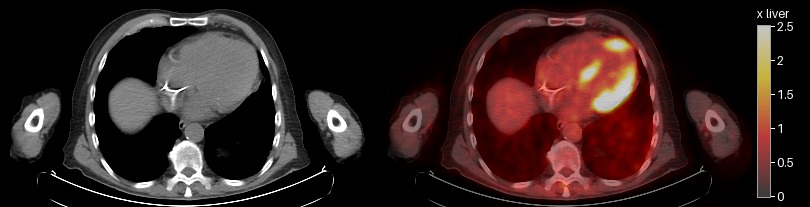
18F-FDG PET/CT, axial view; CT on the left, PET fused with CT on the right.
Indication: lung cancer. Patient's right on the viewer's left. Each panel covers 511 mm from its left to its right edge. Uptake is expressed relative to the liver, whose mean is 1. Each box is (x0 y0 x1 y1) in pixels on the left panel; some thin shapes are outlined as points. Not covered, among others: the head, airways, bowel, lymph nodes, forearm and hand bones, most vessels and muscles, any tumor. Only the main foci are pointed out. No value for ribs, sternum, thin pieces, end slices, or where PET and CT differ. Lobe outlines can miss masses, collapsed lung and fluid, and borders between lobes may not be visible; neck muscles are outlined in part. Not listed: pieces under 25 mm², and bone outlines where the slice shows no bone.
Level of the lung bases and upper abdomen.
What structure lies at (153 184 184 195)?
Right paraspinal muscles.
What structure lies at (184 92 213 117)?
Left atrium, about 0.9 x liver.
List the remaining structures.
Right ribs: (99 55 106 70) and (91 86 94 100) and (90 113 94 126) and (92 135 97 148) and (101 160 116 179) and (136 182 153 187)
Aorta: (184 123 204 142); about 0.9 x liver
Vertebrae (parts of two levels): (167 142 210 190) and (185 188 190 196); about 0.7 x liver
Middle lobe of the right lung: (95 27 192 98); about 0.2 x liver
Sternum: (169 18 206 25)
IVC: (163 101 171 109)
Upper lobe of the left lung: (259 55 271 90)
Left paraspinal muscles: (192 184 225 195)
Left humerus: (327 109 345 131); about 0.3 x liver
Right atrium: (157 58 191 106); about 0.9 x liver
Liver: (111 80 155 127); here 0.9 times the whole liver's mean
Right humerus: (25 107 43 131); about 0.2 x liver
Left ventricle: (198 48 249 106); about 1.2 x liver
Heart muscle: outline 233,41 242,42 252,49 257,63 257,75 249,94 242,101 228,110 220,111 216,107 235,97 249,78 248,54 240,47 232,47 221,56 213,70 200,81 198,87 194,80 213,54; about 2.5 x liver
Lower lobe of the right lung: (94 94 181 181); about 0.4 x liver
Left ribs: (261 51 268 66) and (272 85 275 100) and (275 113 280 125) and (273 135 279 146) and (260 159 271 174) and (223 180 241 184)
Right ventricle: (175 33 232 79); about 0.8 x liver
Lower lobe of the left lung: (204 90 274 179); about 0.6 x liver